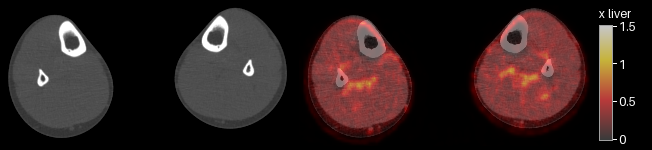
PET/CT with FDG, axial view (bone window); left: CT; right: fused PET/CT.
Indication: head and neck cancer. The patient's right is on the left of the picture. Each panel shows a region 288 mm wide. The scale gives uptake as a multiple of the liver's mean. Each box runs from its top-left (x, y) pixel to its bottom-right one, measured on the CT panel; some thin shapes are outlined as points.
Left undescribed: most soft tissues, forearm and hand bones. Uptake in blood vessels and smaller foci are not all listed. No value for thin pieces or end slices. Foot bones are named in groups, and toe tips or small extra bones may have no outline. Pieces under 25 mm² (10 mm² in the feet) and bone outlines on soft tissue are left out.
Lower legs.
Left fibula: (242, 59) to (254, 76). Right fibula at (36, 69) to (48, 86). Left tibia (201, 15) to (228, 53): mean uptake 0.1 times the liver's. Right tibia (58, 20) to (86, 58): mean uptake 0.1 times the liver's.